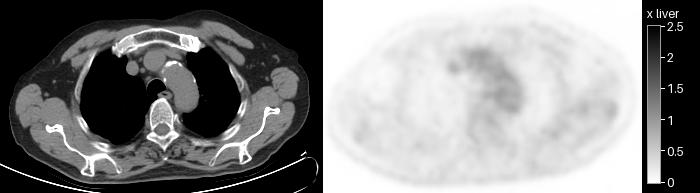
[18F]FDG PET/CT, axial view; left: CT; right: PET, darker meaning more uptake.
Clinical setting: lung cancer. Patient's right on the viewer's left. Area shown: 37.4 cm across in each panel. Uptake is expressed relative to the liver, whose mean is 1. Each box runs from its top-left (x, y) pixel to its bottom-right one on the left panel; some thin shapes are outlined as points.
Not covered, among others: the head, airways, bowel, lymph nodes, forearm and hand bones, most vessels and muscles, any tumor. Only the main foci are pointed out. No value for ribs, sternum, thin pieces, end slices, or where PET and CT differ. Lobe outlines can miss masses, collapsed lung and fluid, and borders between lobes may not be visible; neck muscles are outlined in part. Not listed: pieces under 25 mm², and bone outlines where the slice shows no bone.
Chest.
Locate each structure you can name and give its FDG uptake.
| Structure | Location | Uptake |
|---|---|---|
| left upper lobe | (185, 48) to (239, 135) | mean uptake 0.2 times the liver's |
| right upper lobe | (81, 53) to (156, 143) | mean uptake 0.2 times the liver's |
| aorta | (162, 65) to (198, 111) | mean uptake 0.8 times the liver's |
| left deep back muscles | (170, 140) to (193, 157) | mean uptake 0.4 times the liver's |
| right deep back muscles | (135, 143) to (160, 161) | mean uptake 0.4 times the liver's |
| left scapula | outline (266, 107) (279, 111) (276, 114) (268, 114) (261, 131) (249, 141) (249, 160) (240, 161) (240, 149) (236, 145) (227, 146) (216, 155) (224, 144) (242, 141) (254, 134) (262, 124) | - |
| right scapula | outline (57, 124) (62, 126) (70, 146) (85, 154) (104, 151) (116, 166) (109, 159) (101, 157) (93, 162) (92, 175) (83, 174) (83, 157) (66, 145) (60, 132) (46, 129) (47, 126) | - |
| sternum | (131, 29) to (182, 47) | - |
| vertebra | (147, 102) to (178, 146) | - |
| right ribs | outline (91, 54) (93, 56) (81, 84) (79, 94) (76, 97) (75, 89) (80, 71) (83, 68) (83, 65) (81, 65) and (79, 118) to (87, 132) and (96, 142) to (110, 149) | - |
| left ribs | (230, 66) to (243, 89) and (238, 103) to (244, 116) and (223, 126) to (238, 139) | - |